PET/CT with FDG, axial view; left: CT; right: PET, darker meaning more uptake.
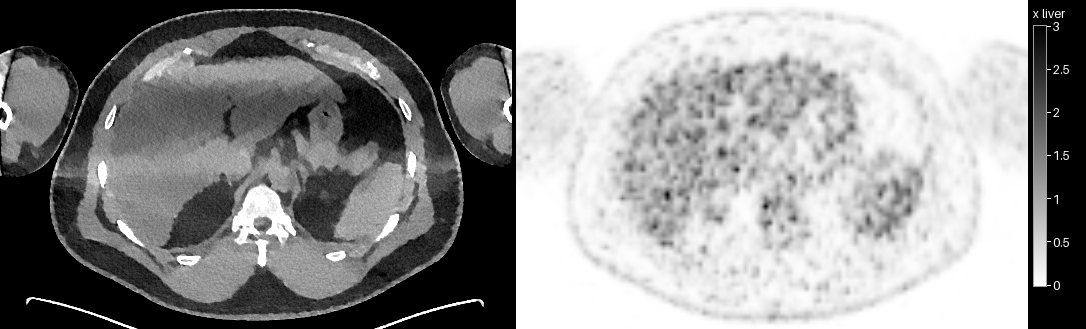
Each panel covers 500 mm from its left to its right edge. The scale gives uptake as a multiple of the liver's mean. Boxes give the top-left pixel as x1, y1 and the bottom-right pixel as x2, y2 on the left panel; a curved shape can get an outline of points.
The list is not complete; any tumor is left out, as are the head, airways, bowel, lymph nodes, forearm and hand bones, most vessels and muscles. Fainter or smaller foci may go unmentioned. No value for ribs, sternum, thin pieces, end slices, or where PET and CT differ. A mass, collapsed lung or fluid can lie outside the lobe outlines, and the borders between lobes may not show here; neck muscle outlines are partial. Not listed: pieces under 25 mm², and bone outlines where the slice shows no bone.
Abdominal level.
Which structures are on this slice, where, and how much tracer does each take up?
Anatomy and uptake:
- Left adrenal gland: x1=298 y1=162 x2=309 y2=182
- Right adrenal gland: x1=224 y1=176 x2=240 y2=185
- Left kidney: x1=316 y1=188 x2=335 y2=211
- Right kidney: x1=193 y1=205 x2=205 y2=216
- Liver: outline 293,57 312,63 331,77 334,84 319,90 306,101 299,101 272,132 255,139 248,152 224,162 218,176 202,185 171,217 163,242 158,244 141,238 124,221 123,212 110,196 109,160 140,151 152,142 165,143 175,134 191,136 196,148 225,150 236,136 230,124 230,114 238,97 221,89 218,93 223,97 223,104 218,110 209,88 189,82 187,70 198,63; here 1.0 times the whole liver's mean
- Pancreas: x1=295 y1=133 x2=377 y2=173; mean uptake 0.7 times the liver's
- Spleen: x1=336 y1=163 x2=404 y2=239; mean uptake 1.1 times the liver's
- Stomach: x1=308 y1=96 x2=341 y2=147; mean uptake 0.9 times the liver's
- Aorta: x1=267 y1=163 x2=292 y2=190; mean uptake 0.8 times the liver's
- Inferior vena cava: x1=222 y1=156 x2=251 y2=176; mean uptake 0.8 times the liver's
- Portal and splenic vein: x1=204 y1=137 x2=229 y2=150 and x1=308 y1=156 x2=334 y2=165
- Left deep back muscles: x1=268 y1=241 x2=356 y2=293; mean uptake 0.2 times the liver's
- Right deep back muscles: x1=166 y1=241 x2=256 y2=297; mean uptake 0.2 times the liver's
- Left humerus: x1=504 y1=97 x2=511 y2=121
- Right humerus: x1=0 y1=97 x2=11 y2=129
- Vertebrae (parts of two levels): x1=236 y1=186 x2=289 y2=244 and x1=258 y1=243 x2=266 y2=265; mean uptake 1.0 times the liver's
- Right ribs: x1=104 y1=106 x2=114 y2=128 and x1=98 y1=161 x2=105 y2=186 and x1=232 y1=216 x2=240 y2=231 and x1=118 y1=220 x2=142 y2=245 and x1=178 y1=257 x2=199 y2=263
- Left ribs: x1=369 y1=66 x2=379 y2=77 and x1=400 y1=100 x2=410 y2=119 and x1=409 y1=152 x2=414 y2=176 and x1=377 y1=215 x2=397 y2=240 and x1=283 y1=216 x2=295 y2=234 and x1=326 y1=251 x2=344 y2=260